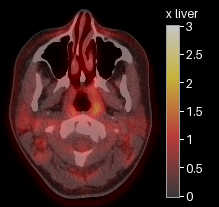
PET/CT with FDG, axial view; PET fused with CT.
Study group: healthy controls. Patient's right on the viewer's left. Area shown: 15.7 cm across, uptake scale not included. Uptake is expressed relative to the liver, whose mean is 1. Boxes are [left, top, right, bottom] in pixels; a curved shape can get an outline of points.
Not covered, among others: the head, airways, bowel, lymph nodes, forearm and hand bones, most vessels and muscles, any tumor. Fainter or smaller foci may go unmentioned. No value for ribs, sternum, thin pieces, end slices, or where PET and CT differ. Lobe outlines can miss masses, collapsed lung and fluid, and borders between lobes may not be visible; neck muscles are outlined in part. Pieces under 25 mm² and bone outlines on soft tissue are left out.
Level of the upper cervical spine.
[{"structure": "cervical vertebrae (parts of two levels)", "location": "[60, 115, 104, 137] and [77, 121, 88, 133] and [45, 126, 53, 131] and [76, 152, 87, 165]"}]
Focal uptake at the level of the upper neck, left of the midline, in front of the spine, at [93, 104, 99, 113]: up to 1.6 x liver.